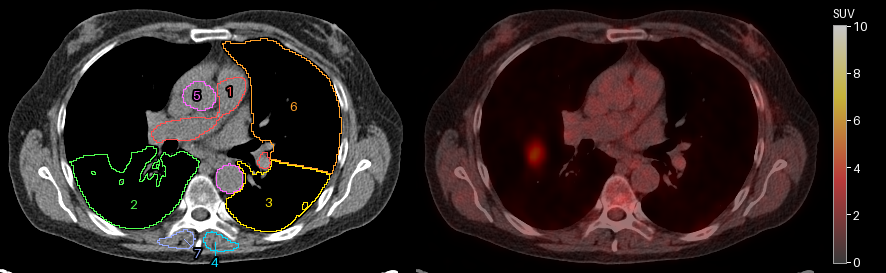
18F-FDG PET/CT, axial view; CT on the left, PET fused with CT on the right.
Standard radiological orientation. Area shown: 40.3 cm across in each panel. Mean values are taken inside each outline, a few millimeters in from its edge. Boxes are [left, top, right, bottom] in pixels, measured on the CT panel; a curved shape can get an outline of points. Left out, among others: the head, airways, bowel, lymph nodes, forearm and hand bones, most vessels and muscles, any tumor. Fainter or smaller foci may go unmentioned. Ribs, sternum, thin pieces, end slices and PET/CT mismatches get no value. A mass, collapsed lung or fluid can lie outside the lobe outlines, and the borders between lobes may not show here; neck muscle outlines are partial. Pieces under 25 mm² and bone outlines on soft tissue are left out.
Thoracic level.
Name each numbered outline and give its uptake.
1: pulmonary artery, SUVmean about 1.5
2: right lower lobe, SUVmean about 0.6
3: left lower lobe, SUVmean about 0.6
4: left deep back muscles, SUVmean about 1.0
5: aorta, SUVmean about 1.7
6: left upper lobe, SUVmean about 0.4
7: right deep back muscles, SUVmean about 0.9
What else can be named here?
Right upper lobe: [65, 38, 209, 160]; SUVmean about 0.5
Right atrium: [173, 74, 190, 93]
Right ventricular outflow tract at its junction with the pulmonary artery: [199, 63, 242, 82]
Left scapula: [329, 159, 370, 214]
Right scapula: [39, 167, 75, 219]
Sternum: [191, 29, 228, 41]
Vertebrae (parts of two levels): outline 199,175 209,178 215,188 219,197 215,214 235,229 233,239 212,227 199,231 193,227 180,227 170,236 166,234 171,223 185,216 188,210 186,189 and [196, 238, 201, 250]; SUVmean about 2.3
Right ribs: [82, 45, 113, 74] and [57, 106, 64, 133] and [62, 161, 73, 188] and [179, 202, 184, 212] and [89, 214, 125, 234]
Left ribs: [334, 83, 347, 110] and [339, 140, 347, 167] and [316, 188, 332, 211] and [219, 203, 230, 220] and [265, 226, 299, 239]
Focal uptake in the right lung field, in or next to the right lower lobe, at [113, 146, 124, 162]: peak SUV 4.7 in this picture.